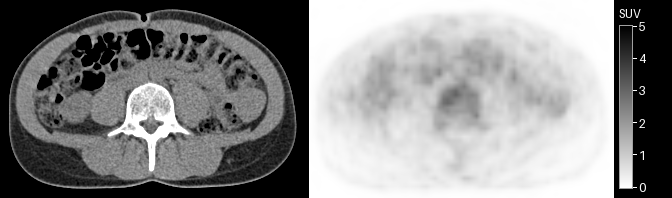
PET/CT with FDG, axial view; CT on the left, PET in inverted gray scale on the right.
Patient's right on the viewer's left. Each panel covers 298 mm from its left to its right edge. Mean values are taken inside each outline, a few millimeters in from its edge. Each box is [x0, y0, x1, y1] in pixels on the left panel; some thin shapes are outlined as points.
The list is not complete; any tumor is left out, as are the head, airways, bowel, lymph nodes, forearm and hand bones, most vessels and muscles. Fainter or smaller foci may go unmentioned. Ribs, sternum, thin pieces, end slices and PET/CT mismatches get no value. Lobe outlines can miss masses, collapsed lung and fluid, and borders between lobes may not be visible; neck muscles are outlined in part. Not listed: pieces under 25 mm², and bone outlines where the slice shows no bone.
The slice passes through the abdomen.
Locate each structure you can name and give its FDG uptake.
Outlined structures:
- Right kidney: [72, 112, 84, 119]
- Aorta: [151, 69, 162, 79]
- Inferior vena cava: [135, 75, 144, 81]
- Left deep back muscles: [159, 137, 218, 178]; SUVmean about 0.5
- Right deep back muscles: [85, 139, 147, 176]; SUVmean about 0.5
- Left psoas: [174, 79, 207, 125]; SUVmean about 0.9
- Right psoas: [91, 82, 125, 122]; SUVmean about 1.0
- Vertebra: outline 148,83 162,86 168,92 174,119 187,131 169,131 154,142 151,170 145,138 124,131 108,134 125,122 131,92; SUVmean about 2.1